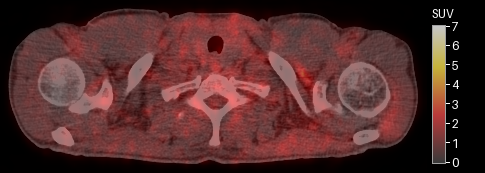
18F-FDG PET/CT, axial view; PET fused with CT.
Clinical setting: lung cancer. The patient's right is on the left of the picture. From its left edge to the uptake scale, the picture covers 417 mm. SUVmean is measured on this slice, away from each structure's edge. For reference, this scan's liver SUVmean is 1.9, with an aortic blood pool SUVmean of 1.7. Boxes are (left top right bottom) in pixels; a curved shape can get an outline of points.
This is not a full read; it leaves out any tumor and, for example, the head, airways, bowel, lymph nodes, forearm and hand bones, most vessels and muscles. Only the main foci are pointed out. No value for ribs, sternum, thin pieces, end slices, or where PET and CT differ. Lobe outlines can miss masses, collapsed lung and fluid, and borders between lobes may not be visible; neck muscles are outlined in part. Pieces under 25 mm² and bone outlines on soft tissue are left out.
Level of the thoracic inlet.
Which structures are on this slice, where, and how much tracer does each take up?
[{"structure": "left thyroid lobe", "location": "(216 31 238 62)", "uptake": "SUVmean about 1.3, below the liver"}, {"structure": "right thyroid lobe", "location": "(194 31 215 64)"}, {"structure": "left deep back muscles", "location": "(222 109 252 145)", "uptake": "SUVmean about 1.4"}, {"structure": "right deep back muscles", "location": "(179 112 209 142)", "uptake": "SUVmean about 1.3"}, {"structure": "left clavicle", "location": "outline 269,51 279,55 290,66 298,92 311,113 301,107 276,71 269,60", "uptake": "SUVmean about 0.7"}, {"structure": "right clavicle", "location": "(126 51 154 93)", "uptake": "SUVmean about 0.6"}, {"structure": "left humerus", "location": "(338 62 389 117)", "uptake": "SUVmean about 0.6"}, {"structure": "right humerus", "location": "(38 58 84 107)", "uptake": "SUVmean about 0.5"}, {"structure": "left scapula", "location": "(311 82 349 117) and (353 129 378 144)", "uptake": "SUVmean about 1.1"}, {"structure": "right scapula", "location": "(65 81 112 113) and (51 127 73 146)", "uptake": "SUVmean about 1.2"}, {"structure": "vertebra", "location": "outline 209,76 227,79 237,93 248,99 247,103 231,107 219,119 219,143 216,146 209,143 214,135 211,117 204,110 185,103", "uptake": "SUVmean about 1.8"}, {"structure": "right rib", "location": "outline 198,77 199,81 194,88 183,90 175,98 165,101 162,91 171,86 191,82"}, {"structure": "left rib", "location": "(236 81 267 96)"}]
There is a focus of increased uptake in the lower neck, left of the midline (peak SUV 3.0 in this picture), at (300 70 304 76).